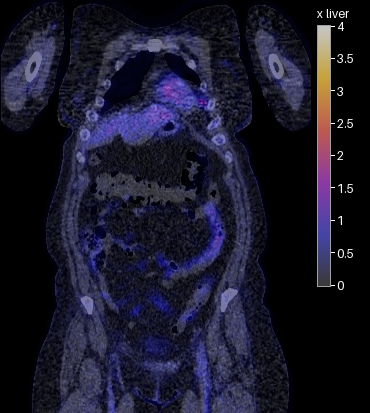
[18F]FDG PET/CT, coronal reformat; fused image.
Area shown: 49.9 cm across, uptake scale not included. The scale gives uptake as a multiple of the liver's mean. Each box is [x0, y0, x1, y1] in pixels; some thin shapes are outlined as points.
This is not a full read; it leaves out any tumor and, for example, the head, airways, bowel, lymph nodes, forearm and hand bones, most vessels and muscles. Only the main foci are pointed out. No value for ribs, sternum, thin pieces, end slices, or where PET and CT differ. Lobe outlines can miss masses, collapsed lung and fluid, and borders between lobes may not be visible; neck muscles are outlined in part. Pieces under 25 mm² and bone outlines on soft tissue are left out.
The plane lies in the front part of the trunk.
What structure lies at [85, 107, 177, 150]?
Liver, mean uptake on this slice 0.8 times the whole liver's mean.
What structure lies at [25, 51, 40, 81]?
Right humerus, about 0.3 x liver.
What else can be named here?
Left external iliac or femoral artery: [200, 341, 204, 364]
Stomach with its contents: [158, 122, 179, 137]; about 0.4 x liver
Upper lobe of the right lung: [115, 53, 153, 75]; about 0.2 x liver
Right iliopsoas muscle: [96, 318, 105, 353]
Left gluteus medius: [235, 312, 243, 336]
Left femoral vein: [196, 351, 199, 365]
Right iliac bone: [80, 296, 92, 312]; about 0.4 x liver
Left iliopsoas muscle: [207, 302, 220, 358]; about 0.3 x liver
Left iliac bone: [220, 289, 236, 311]; about 0.4 x liver
Upper lobe of the left lung: [165, 54, 199, 85]; about 0.2 x liver
Left gluteus minimus: [228, 303, 232, 309]
Sternum: [145, 40, 162, 50]
Left humerus: [269, 53, 282, 78]; about 0.3 x liver
Right ribs: [105, 79, 110, 84] and [96, 98, 104, 104] and [87, 111, 97, 121] and [80, 129, 89, 140] and [77, 152, 79, 157]
Middle lobe of the right lung: [102, 73, 145, 110]; about 0.1 x liver
Right ventricle: [158, 79, 194, 112]; about 1.0 x liver
Left ribs: [200, 82, 204, 90] and [207, 100, 213, 109] and [207, 119, 218, 128] and [213, 135, 224, 144] and [225, 152, 231, 162]